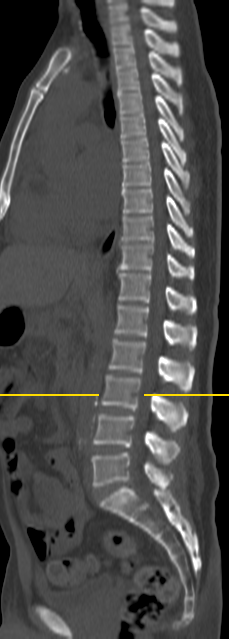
The yellow line on this side view shows where the following axial slice lies.
The line crosses the L3 vertebral body.
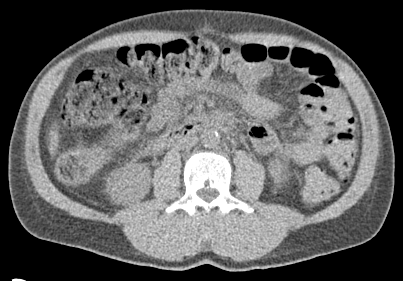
Axial CT, soft-tissue window.
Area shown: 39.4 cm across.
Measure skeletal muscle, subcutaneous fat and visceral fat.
Skeletal muscle: 156 cm², mean density 43 HU
Visceral fat: 143 cm²
Subcutaneous fat: 152 cm²